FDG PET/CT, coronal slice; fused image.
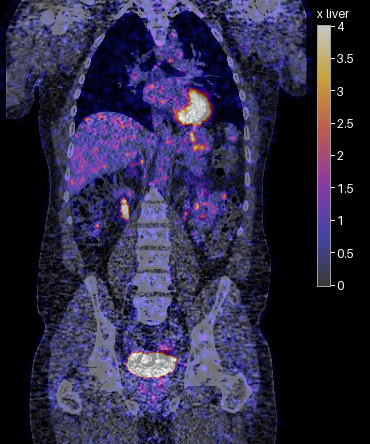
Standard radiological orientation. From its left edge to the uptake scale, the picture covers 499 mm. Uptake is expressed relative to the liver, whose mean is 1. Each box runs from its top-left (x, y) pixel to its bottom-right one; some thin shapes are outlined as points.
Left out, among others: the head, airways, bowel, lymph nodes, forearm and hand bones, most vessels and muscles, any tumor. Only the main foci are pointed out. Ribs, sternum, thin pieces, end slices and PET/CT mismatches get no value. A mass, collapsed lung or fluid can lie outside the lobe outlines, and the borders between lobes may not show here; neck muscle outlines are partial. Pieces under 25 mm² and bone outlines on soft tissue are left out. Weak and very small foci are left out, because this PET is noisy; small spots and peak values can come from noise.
The plane lies in the middle of the trunk.
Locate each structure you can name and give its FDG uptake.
Left adrenal gland: (175, 166) to (179, 172). Right adrenal gland: (135, 152) to (142, 165). Left kidney: (194, 188) to (205, 214). The liver is at (68, 113) to (153, 195), here 1.0 times the whole liver's mean. The left lower lobe is at (200, 111) to (242, 131), mean uptake 0.4 times the liver's. Right lower lobe (75, 86) to (153, 131): mean uptake 0.3 times the liver's. Right middle lobe (80, 78) to (134, 96): mean uptake 0.3 times the liver's. Left upper lobe, (173, 12) to (242, 115), mean uptake 0.4 times the liver's. Right upper lobe (85, 13) to (151, 80): mean uptake 0.3 times the liver's. Pancreas, (183, 157) to (207, 175), mean uptake 0.7 times the liver's. The spleen is at (225, 126) to (237, 141), mean uptake 0.9 times the liver's. The stomach is at (175, 127) to (212, 156), mean uptake 1.4 times the liver's. Myocardium (180, 94) to (203, 121): above 4 times the liver's mean, the top of the scale. Left atrium, (146, 81) to (182, 107), mean uptake 1.0 times the liver's. Aorta, (155, 126) to (171, 184) and (166, 47) to (182, 63), mean uptake 0.9 times the liver's. Inferior vena cava at (138, 145) to (143, 151). Portal and splenic vein at (180, 160) to (184, 163). Pulmonary artery (176, 60) to (189, 71) and (131, 72) to (145, 81): mean uptake 1.0 times the liver's. Left gluteus maximus at (233, 421) to (242, 440). Right gluteus maximus (56, 416) to (76, 443) and (51, 358) to (56, 371): mean uptake 0.2 times the liver's. Left gluteus medius (222, 287) to (253, 368): mean uptake 0.3 times the liver's. The right gluteus medius is at (53, 284) to (88, 381), mean uptake 0.3 times the liver's. Left gluteus minimus outline (219, 315) (221, 318) (222, 339) (229, 358) (234, 365) (234, 370) (230, 370) (225, 364) (219, 355) (218, 346) (216, 345) (214, 321): mean uptake 0.3 times the liver's. Right gluteus minimus, outline (92, 325) (95, 339) (93, 340) (89, 358) (81, 373) (78, 376) (74, 376) (79, 367) (85, 341), mean uptake 0.4 times the liver's. Left iliopsoas (168, 208) to (215, 326): mean uptake 0.2 times the liver's. The right psoas is at (108, 211) to (137, 295), mean uptake 0.3 times the liver's. The right iliopsoas is at (98, 281) to (115, 318), mean uptake 0.2 times the liver's. The left ilium and acetabulum are at outline (222, 275) (229, 278) (231, 282) (229, 283) (227, 294) (213, 319) (213, 348) (217, 353) (218, 361) (217, 364) (204, 364) (198, 368) (195, 365) (192, 370) (198, 375) (201, 383) (185, 387) (183, 386) (183, 378) (185, 377) (186, 362) (190, 355) (191, 333) (197, 322) (212, 308), mean uptake 0.4 times the liver's. Left inferior pubic (ischiopubic) ramus, (168, 397) to (179, 412), mean uptake 0.3 times the liver's. Right ilium and acetabulum (84, 275) to (121, 395): mean uptake 0.3 times the liver's. Right inferior pubic (ischiopubic) ramus and ischium, (124, 399) to (137, 415), mean uptake 0.3 times the liver's. The sacrum is at (138, 296) to (170, 324). Right clavicle: (66, 0) to (93, 3). Left femur (196, 360) to (250, 412): mean uptake 0.2 times the liver's. The right femur is at (56, 381) to (81, 414) and (87, 368) to (105, 386), mean uptake 0.2 times the liver's. Left humerus, (255, 0) to (279, 15), mean uptake 0.2 times the liver's. Right humerus at (40, 7) to (54, 24). Left scapula, (232, 0) to (263, 22), mean uptake 0.4 times the liver's. Right scapula (51, 1) to (82, 34) and (43, 0) to (54, 2): mean uptake 0.3 times the liver's. The vertebrae (parts of 9 levels) are at (133, 0) to (152, 8) and (162, 0) to (177, 6) and (144, 7) to (168, 27) and (150, 28) to (166, 41) and (157, 42) to (162, 44) and (144, 185) to (162, 200) and (138, 204) to (168, 223) and (136, 229) to (170, 245) and (136, 251) to (170, 269) and (133, 273) to (170, 292), mean uptake 0.4 times the liver's. The right ribs are at (115, 1) to (130, 18) and (136, 10) to (144, 17) and (94, 34) to (103, 46) and (84, 59) to (89, 66) and (79, 75) to (83, 83) and (74, 89) to (79, 97) and (71, 106) to (76, 115) and (69, 122) to (74, 135) and (68, 144) to (72, 157) and (65, 169) to (68, 179) and (63, 190) to (67, 201) and (68, 215) to (71, 223). Left ribs: (182, 0) to (201, 17) and (170, 7) to (179, 15) and (211, 28) to (222, 40) and (227, 57) to (231, 65) and (232, 73) to (238, 83) and (239, 91) to (243, 100) and (243, 107) to (248, 119) and (244, 126) to (248, 140) and (244, 147) to (249, 160) and (246, 174) to (249, 185) and (244, 201) to (248, 210) and (237, 227) to (242, 235).
On PET there is increased uptake at (195, 204) to (198, 209) and (200, 214) to (204, 217), in or next to the left kidney (brightest of these: peak uptake 3.6 times the liver's mean).
Further areas of uptake in the abdomen or pelvis: (126, 352) to (176, 377), (120, 198) to (128, 219), (165, 347) to (167, 351) and (185, 212) to (187, 214); brightest of these: peak above 4 times the liver's mean, the top of the scale.